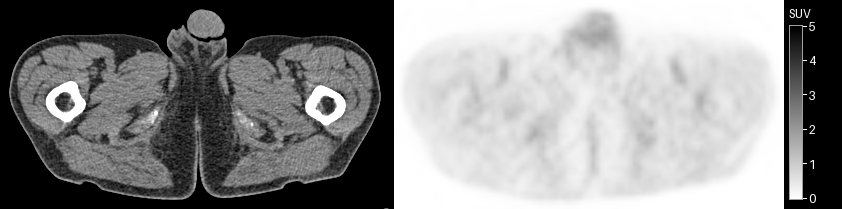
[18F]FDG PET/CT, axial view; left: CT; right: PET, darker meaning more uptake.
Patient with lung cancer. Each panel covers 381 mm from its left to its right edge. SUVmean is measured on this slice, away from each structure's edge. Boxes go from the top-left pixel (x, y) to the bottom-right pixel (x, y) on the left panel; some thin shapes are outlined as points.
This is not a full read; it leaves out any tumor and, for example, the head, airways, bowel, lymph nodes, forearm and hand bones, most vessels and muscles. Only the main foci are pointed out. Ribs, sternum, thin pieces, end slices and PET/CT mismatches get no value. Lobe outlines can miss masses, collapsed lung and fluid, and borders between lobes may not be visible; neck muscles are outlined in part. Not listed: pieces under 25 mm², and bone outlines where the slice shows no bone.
Level of the upper thighs, below the pelvic bones.
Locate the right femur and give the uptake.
At (46, 81) to (85, 122); SUVmean 0.7.
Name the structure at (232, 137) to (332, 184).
Left gluteus maximus, SUVmean 0.7.
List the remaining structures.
Right gluteus maximus: (61, 137) to (166, 185); SUVmean 0.6
Right ischium: (150, 109) to (157, 119)
Left femur: (305, 85) to (345, 124); SUVmean 0.7